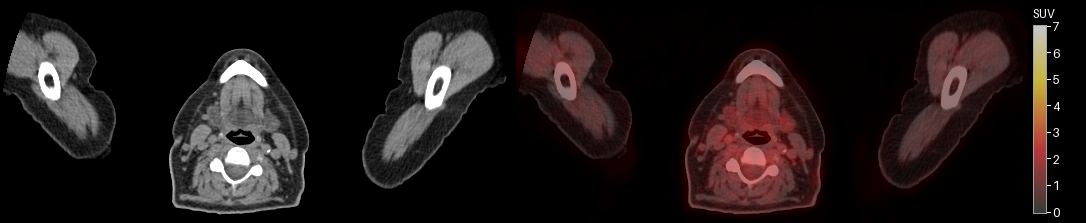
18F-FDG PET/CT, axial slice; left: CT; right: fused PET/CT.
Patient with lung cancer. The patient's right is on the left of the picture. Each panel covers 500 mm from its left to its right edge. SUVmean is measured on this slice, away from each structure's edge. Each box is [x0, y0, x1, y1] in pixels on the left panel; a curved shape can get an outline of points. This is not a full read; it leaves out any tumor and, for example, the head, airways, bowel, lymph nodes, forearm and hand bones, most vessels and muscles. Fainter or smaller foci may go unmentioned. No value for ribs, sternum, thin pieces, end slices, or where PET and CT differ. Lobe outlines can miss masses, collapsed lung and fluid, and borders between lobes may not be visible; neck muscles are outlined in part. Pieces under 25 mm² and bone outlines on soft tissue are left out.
Level of the middle cervical spine.
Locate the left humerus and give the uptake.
At [425, 65, 450, 109]; SUVmean 0.7.
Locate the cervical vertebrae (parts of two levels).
At [228, 148, 248, 164] and [211, 159, 260, 185].
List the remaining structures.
Right humerus: [38, 62, 60, 100]; SUVmean 0.8